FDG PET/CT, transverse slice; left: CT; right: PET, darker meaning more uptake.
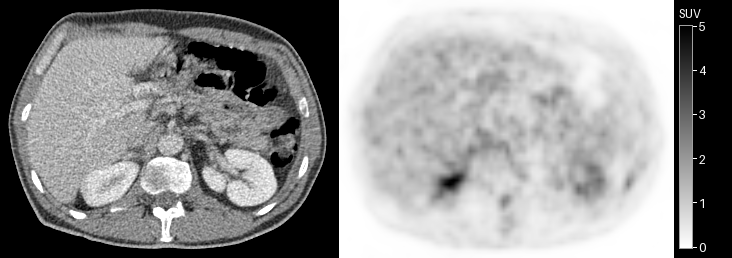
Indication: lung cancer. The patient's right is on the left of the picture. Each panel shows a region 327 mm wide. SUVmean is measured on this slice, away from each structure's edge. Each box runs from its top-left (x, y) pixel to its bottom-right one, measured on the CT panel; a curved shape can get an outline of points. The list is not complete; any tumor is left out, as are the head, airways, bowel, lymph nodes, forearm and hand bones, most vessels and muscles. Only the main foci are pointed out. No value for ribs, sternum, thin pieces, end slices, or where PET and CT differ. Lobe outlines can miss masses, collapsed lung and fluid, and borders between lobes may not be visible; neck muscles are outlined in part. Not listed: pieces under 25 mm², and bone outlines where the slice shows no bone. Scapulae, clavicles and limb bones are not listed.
The slice passes through the abdomen.
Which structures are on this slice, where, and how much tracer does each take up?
Right adrenal gland: (125, 151) to (134, 158). The left kidney is at (203, 150) to (276, 206), SUVmean 1.9, above the liver. The right kidney is at (80, 160) to (139, 206), SUVmean 2.6, above the liver. Liver (28, 36) to (173, 201): SUVmean 1.4. Pancreas at (175, 90) to (197, 112). Stomach, (163, 62) to (191, 90), SUVmean 1.1, below the liver. Aorta, (158, 133) to (184, 155), SUVmean 1.6, similar to the liver. Inferior vena cava, (129, 122) to (150, 147), SUVmean 1.8, above the liver. Portal and splenic vein at (109, 100) to (148, 116) and (134, 85) to (148, 95). Left deep back muscles, (172, 210) to (247, 239), SUVmean 0.5. The right deep back muscles are at (92, 211) to (159, 238), SUVmean 0.6. Left psoas: (192, 176) to (205, 198). Right psoas: (132, 187) to (139, 195). The vertebrae (parts of two levels) are at (150, 158) to (191, 192) and (178, 202) to (185, 215) and (153, 208) to (180, 241), SUVmean 1.2. Right ribs at (23, 103) to (30, 119) and (32, 170) to (42, 190) and (71, 210) to (83, 218). Left ribs: (300, 97) to (308, 115) and (300, 156) to (307, 175) and (258, 204) to (274, 213).
On PET there is increased uptake at (104, 176) to (120, 187), in or next to the right kidney (peak above SUV 5, the top of the scale).